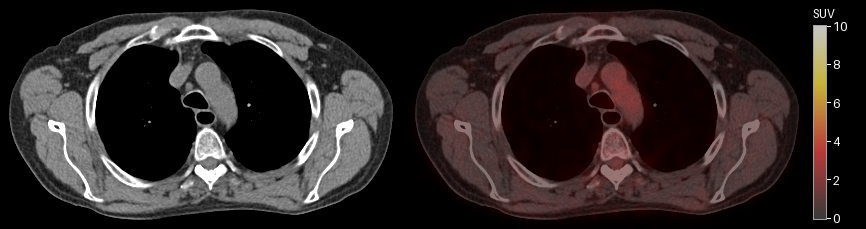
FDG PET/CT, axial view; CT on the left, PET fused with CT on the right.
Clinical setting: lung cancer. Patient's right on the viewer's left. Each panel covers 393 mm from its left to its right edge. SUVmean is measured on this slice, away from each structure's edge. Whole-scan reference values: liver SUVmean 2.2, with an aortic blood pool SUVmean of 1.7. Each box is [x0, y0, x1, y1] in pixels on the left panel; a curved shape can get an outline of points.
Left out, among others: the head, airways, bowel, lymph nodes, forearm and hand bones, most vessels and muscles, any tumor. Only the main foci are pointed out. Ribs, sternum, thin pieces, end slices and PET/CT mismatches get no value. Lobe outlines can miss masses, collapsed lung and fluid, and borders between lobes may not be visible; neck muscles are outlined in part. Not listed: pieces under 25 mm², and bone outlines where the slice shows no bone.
Thoracic level.
[{"structure": "left lower lobe", "location": "[237, 158, 278, 169]"}, {"structure": "left upper lobe", "location": "[202, 42, 310, 164]", "uptake": "SUVmean about 0.4, well below the liver"}, {"structure": "right upper lobe", "location": "[96, 45, 195, 178]", "uptake": "SUVmean about 0.4, well below the liver"}, {"structure": "aorta", "location": "[197, 64, 236, 123]"}, {"structure": "left deep back muscles", "location": "[216, 176, 247, 197]", "uptake": "SUVmean about 0.8"}, {"structure": "right deep back muscles", "location": "[176, 179, 205, 198]", "uptake": "SUVmean about 0.8"}, {"structure": "left scapula", "location": "outline 348,120 352,121 352,127 339,139 338,156 319,181 318,197 306,201 336,154 337,125"}, {"structure": "right scapula", "location": "outline 50,120 64,125 67,155 86,180 92,194 99,200 84,195 84,183 66,159 63,138 49,127"}, {"structure": "sternum", "location": "[175, 24, 217, 41]"}, {"structure": "vertebrae (parts of two levels)", "location": "[196, 129, 224, 160] and [196, 165, 224, 174] and [194, 169, 225, 188] and [182, 181, 190, 186]", "uptake": "SUVmean about 1.3"}, {"structure": "right ribs", "location": "[123, 36, 148, 51] and [86, 79, 98, 129] and outline 102,156 113,162 123,172 150,186 133,186 120,180 112,174"}, {"structure": "left ribs", "location": "[249, 35, 282, 55] and [308, 82, 319, 117] and [297, 135, 316, 164] and [227, 160, 236, 170]"}]